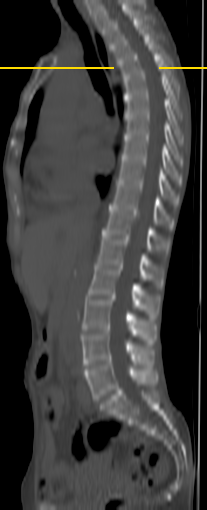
Sagittal CT along the spine; the yellow line, broken over the vertebra, marks the level of the next picture.
The line runs through the body of T5.
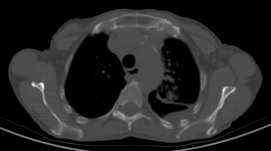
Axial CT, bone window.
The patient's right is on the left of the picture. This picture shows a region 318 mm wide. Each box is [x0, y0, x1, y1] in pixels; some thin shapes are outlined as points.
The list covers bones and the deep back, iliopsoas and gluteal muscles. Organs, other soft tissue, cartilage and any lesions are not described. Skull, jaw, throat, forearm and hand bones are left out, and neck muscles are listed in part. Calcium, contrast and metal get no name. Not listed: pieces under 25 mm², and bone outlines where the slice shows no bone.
[{"structure": "T5 vertebra", "location": "[118, 82, 141, 106] and [114, 113, 149, 129]"}, {"structure": "left 1st rib", "location": "[175, 31, 182, 39]"}, {"structure": "left 2nd rib", "location": "[200, 73, 204, 91]"}, {"structure": "left 3rd rib", "location": "[193, 104, 199, 112]"}, {"structure": "left 4th rib", "location": "[180, 120, 186, 125]"}, {"structure": "left 5th rib", "location": "[159, 119, 174, 129]"}, {"structure": "right 2nd rib", "location": "[65, 56, 71, 73]"}, {"structure": "right 3rd rib", "location": "[60, 89, 63, 99]"}, {"structure": "right 4th rib", "location": "[64, 104, 71, 112]"}, {"structure": "right 5th rib", "location": "[77, 117, 87, 123]"}, {"structure": "right 6th rib", "location": "[103, 106, 115, 117]"}, {"structure": "sternum", "location": "[112, 13, 160, 29]"}, {"structure": "left scapula", "location": "outline 226,85 234,86 235,90 226,97 216,116 215,131 208,133 209,126 203,124 192,126 178,134 187,122 203,118 212,111"}, {"structure": "right scapula", "location": "outline 32,82 44,84 44,95 48,105 63,122 79,127 82,131 81,135 73,129 64,128 59,134 53,132 57,121 44,103 41,92 31,84"}, {"structure": "left deep back muscles", "location": "[133, 120, 152, 132]"}, {"structure": "right deep back muscles", "location": "[102, 119, 125, 132]"}]